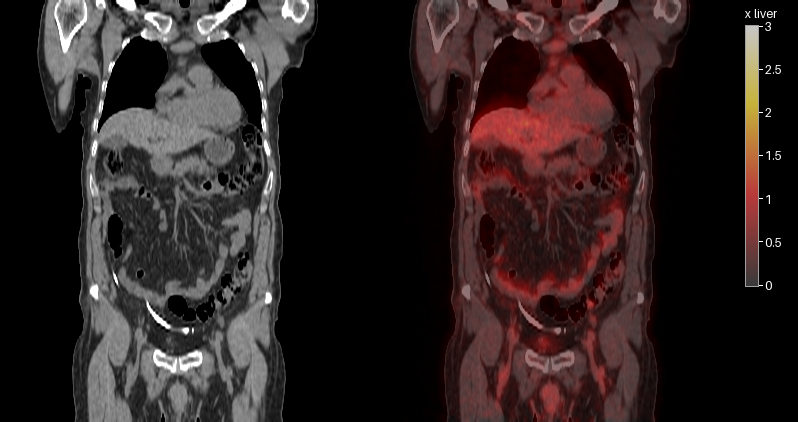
FDG PET/CT, coronal reformat; left: CT; right: fused PET/CT.
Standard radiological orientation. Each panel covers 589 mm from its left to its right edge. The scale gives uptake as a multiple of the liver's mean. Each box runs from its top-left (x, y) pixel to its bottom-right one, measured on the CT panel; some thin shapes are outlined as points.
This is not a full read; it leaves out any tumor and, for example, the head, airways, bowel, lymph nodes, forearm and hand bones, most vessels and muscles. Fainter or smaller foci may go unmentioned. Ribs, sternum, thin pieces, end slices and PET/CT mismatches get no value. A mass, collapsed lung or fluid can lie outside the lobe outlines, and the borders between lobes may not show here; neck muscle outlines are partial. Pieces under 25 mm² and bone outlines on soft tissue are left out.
The plane lies in the front part of the trunk.
Outlined structures:
- Gallbladder: (102, 134) to (127, 149); about 0.6 x liver
- Liver: (99, 109) to (215, 158); mean uptake on this slice 0.9 times the whole liver's mean
- Lower lobe of the right lung: (98, 122) to (101, 127)
- Middle lobe of the right lung: (100, 88) to (155, 121); about 0.4 x liver
- Upper lobe of the left lung: (202, 41) to (261, 127); about 0.2 x liver
- Upper lobe of the right lung: (108, 38) to (167, 87); about 0.2 x liver
- Pancreas: (169, 156) to (215, 177); about 0.4 x liver
- Stomach with its contents: (205, 134) to (234, 165) and (152, 156) to (171, 174); about 0.4 x liver
- Right lobe of the thyroid: (177, 6) to (183, 15)
- Heart muscle: (198, 88) to (241, 127); about 0.5 x liver
- Right atrium: (155, 81) to (174, 112); about 0.6 x liver
- Left ventricle: (208, 94) to (235, 121); about 0.5 x liver
- Right ventricle: (168, 78) to (212, 127); about 0.7 x liver
- Aorta: (179, 59) to (182, 65) and (185, 88) to (188, 90)
- Left external iliac or femoral artery: (216, 331) to (222, 340)
- Left femoral artery: (228, 366) to (229, 371)
- Right external iliac or femoral artery: (134, 328) to (140, 337)
- Right femoral artery: (128, 366) to (131, 371)
- Left external iliac or femoral vein: (213, 338) to (224, 371)
- Right external iliac or femoral vein: (136, 334) to (143, 365)
- Pulmonary artery: (188, 66) to (210, 80); about 0.6 x liver
- Left iliopsoas muscle: (227, 303) to (259, 368); about 0.3 x liver
- Right iliopsoas muscle: (100, 303) to (132, 365); about 0.3 x liver
- Left pubis: (179, 353) to (201, 371); about 0.3 x liver
- Left iliac bone: (265, 294) to (270, 302)
- Right pubis: (153, 350) to (176, 371); about 0.4 x liver
- Right iliac bone: (90, 284) to (97, 299)
- Left clavicle: outline (231, 0) (245, 0) (245, 2) (241, 8) (235, 8) (231, 15) (223, 18) (209, 33) (199, 33) (199, 19) (222, 13); about 0.3 x liver
- Right clavicle: (145, 13) to (171, 33) and (117, 0) to (134, 8); about 0.3 x liver
- Left humerus: (281, 0) to (308, 21); about 0.2 x liver
- Right humerus: (54, 0) to (86, 52); about 0.2 x liver
- Right scapula: (97, 0) to (104, 8)
- Right ribs: (122, 38) to (128, 49) and (108, 63) to (113, 71) and (102, 81) to (106, 90) and (99, 100) to (102, 112) and (94, 119) to (97, 130) and (92, 141) to (96, 155) and (90, 175) to (96, 193)
- Left ribs: (239, 44) to (244, 52) and (252, 63) to (257, 74) and (258, 81) to (262, 90) and (262, 100) to (265, 112) and (262, 119) to (265, 130) and (264, 141) to (269, 155) and (265, 172) to (272, 193)